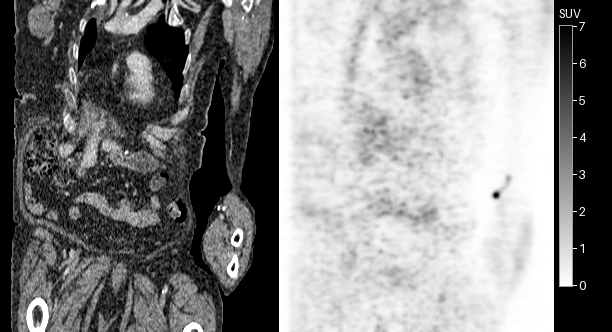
PET/CT with FDG, coronal slice; CT on the left, PET in inverted gray scale on the right.
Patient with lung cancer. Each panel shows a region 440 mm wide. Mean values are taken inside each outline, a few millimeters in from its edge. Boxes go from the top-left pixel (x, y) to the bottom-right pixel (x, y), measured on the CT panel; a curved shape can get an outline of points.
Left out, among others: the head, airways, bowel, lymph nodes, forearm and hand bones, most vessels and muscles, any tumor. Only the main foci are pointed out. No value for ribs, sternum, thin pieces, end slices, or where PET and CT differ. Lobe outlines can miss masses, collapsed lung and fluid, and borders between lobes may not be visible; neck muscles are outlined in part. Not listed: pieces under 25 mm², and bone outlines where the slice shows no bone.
The plane lies in the front part of the trunk.
Gallbladder: (81, 169) to (84, 173). Liver, (81, 118) to (105, 168) and (101, 139) to (121, 160) and (83, 111) to (88, 117), SUVmean 2.4. Left upper lobe (144, 17) to (188, 95): SUVmean 0.8. Right upper lobe, (79, 19) to (96, 67), SUVmean 0.6. Stomach, (126, 152) to (157, 172), SUVmean 1.2. Right ventricle (123, 58) to (155, 102): SUVmean 2.2. Pulmonary artery at (130, 53) to (141, 59). Left femur at (183, 323) to (202, 331). Right femur (26, 296) to (47, 331): SUVmean 0.8. Left humerus: (242, 0) to (259, 12). Left scapula at (223, 0) to (230, 5). The right ribs are at (91, 0) to (103, 7) and (79, 19) to (84, 31) and (73, 45) to (77, 57) and (69, 68) to (75, 82) and (64, 90) to (73, 104) and (64, 111) to (68, 121). Left ribs at (169, 6) to (182, 25) and (185, 30) to (190, 42) and (183, 54) to (190, 72) and (181, 84) to (186, 97).